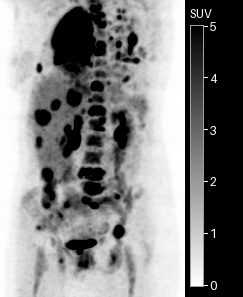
FDG PET of the trunk, maximum intensity projection, seen from 35° left of the front (left anterior oblique), from the shoulders to the upper thighs; darker means more uptake.
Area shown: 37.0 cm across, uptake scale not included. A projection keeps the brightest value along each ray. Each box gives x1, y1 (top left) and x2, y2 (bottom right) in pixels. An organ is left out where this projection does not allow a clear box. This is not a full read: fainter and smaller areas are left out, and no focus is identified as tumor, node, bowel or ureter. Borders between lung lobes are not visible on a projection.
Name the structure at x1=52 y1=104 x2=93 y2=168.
Right kidney, peak over SUV 5, where the scale ends.
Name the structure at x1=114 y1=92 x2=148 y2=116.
Spleen, projected value about SUV 2.4.
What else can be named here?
Liver: x1=29 y1=71 x2=103 y2=183; projected value about SUV 2.7
Left kidney: x1=100 y1=104 x2=139 y2=164; peak over SUV 5, where the scale ends
Urinary bladder: x1=61 y1=236 x2=98 y2=255; peak over SUV 5, where the scale ends
Increased uptake in the chest, right of the midline covers x1=49 y1=0 x2=107 y2=107 (peak over SUV 5, where the scale ends). Focal uptake over the spine, at x1=82 y1=181 x2=106 y2=195: peak over SUV 5, where the scale ends. There is a focus of increased uptake over the left hip bone (peak over SUV 5, where the scale ends), at x1=112 y1=224 x2=125 y2=239. Increased uptake in the left lung field, in or next to the left lower lobe covers x1=125 y1=25 x2=138 y2=56 (peak over SUV 5, where the scale ends). There is a focus of increased uptake over the sacrum (peak over SUV 5, where the scale ends), at x1=80 y1=196 x2=100 y2=209. Increased uptake over the spine covers x1=77 y1=167 x2=106 y2=181 (peak over SUV 5, where the scale ends).
Further increased uptake at x1=41 y1=179 x2=56 y2=209, x1=77 y1=253 x2=89 y2=269 and x1=56 y1=211 x2=63 y2=218 (brightest of these: peak over SUV 5, where the scale ends) lies outside the named organs, though on this projection it may overlap them. There is also increased uptake at x1=35 y1=109 x2=52 y2=126, x1=41 y1=167 x2=53 y2=182 and x1=35 y1=136 x2=43 y2=147 on this projection (brightest of these: peak over SUV 5, where the scale ends).